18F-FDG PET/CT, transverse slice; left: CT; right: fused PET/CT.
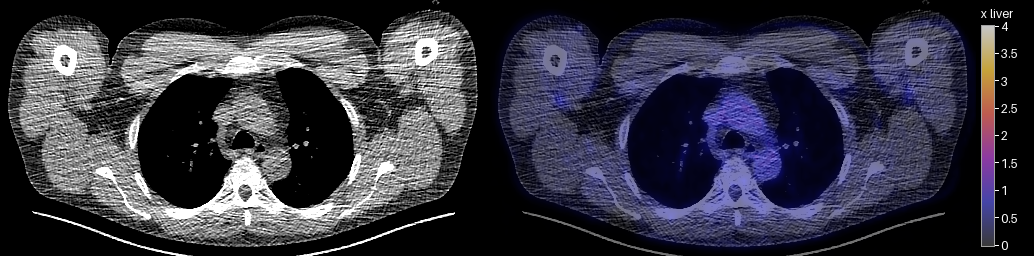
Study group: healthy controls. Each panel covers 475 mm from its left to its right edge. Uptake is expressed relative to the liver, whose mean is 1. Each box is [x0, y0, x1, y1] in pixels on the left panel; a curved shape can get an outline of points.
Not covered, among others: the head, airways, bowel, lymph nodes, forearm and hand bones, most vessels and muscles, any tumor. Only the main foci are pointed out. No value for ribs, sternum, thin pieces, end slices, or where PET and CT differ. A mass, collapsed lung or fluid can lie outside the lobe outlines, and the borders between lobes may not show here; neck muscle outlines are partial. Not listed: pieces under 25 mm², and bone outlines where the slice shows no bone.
Chest.
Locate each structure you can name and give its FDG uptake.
Structures:
- Left lower lobe: [273, 172, 334, 207]; mean uptake 0.3 times the liver's
- Right lower lobe: [183, 183, 220, 207]
- Left upper lobe: [278, 71, 351, 187]; mean uptake 0.2 times the liver's
- Right upper lobe: [138, 77, 229, 205]; mean uptake 0.2 times the liver's
- Aorta: [238, 98, 275, 137] and [263, 145, 291, 179]; mean uptake 0.8 times the liver's
- Left deep back muscles: [252, 207, 281, 229]; mean uptake 0.4 times the liver's
- Right deep back muscles: [208, 206, 242, 229]; mean uptake 0.4 times the liver's
- Left humerus: [414, 37, 438, 66]; mean uptake 0.2 times the liver's
- Right humerus: [53, 44, 76, 75]; mean uptake 0.2 times the liver's
- Left scapula: outline 382,162 388,162 390,163 392,165 392,169 387,172 385,172 383,173 377,179 374,185 375,186 374,187 374,189 371,193 371,195 368,199 364,201 359,205 358,205 349,214 345,214 344,215 341,214 341,213 343,211 345,210 347,210 351,208 356,204 357,204 370,193 370,192 372,190 372,188 373,186 375,184 375,178 377,174 377,170 380,164
- Right scapula: [96, 167, 116, 184] and [118, 187, 149, 217]
- Sternum: [223, 54, 260, 73]
- Vertebrae (parts of two levels): [214, 167, 276, 211] and [245, 210, 250, 223]
- Right ribs: [172, 68, 188, 80] and [129, 118, 138, 148] and [135, 173, 148, 196] and outline 226,178 230,181 230,189 211,209 179,219 169,216 166,212 168,209 194,209 208,203 222,189
- Left ribs: [342, 100, 356, 123] and [349, 155, 359, 182] and outline 263,181 273,196 287,208 308,210 325,204 332,206 321,216 315,217 280,210 262,190